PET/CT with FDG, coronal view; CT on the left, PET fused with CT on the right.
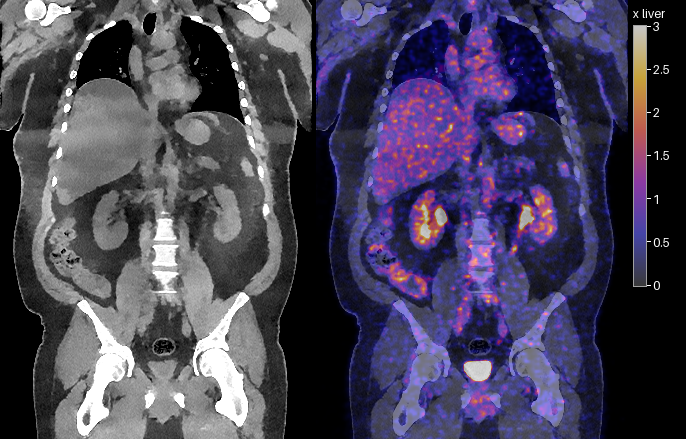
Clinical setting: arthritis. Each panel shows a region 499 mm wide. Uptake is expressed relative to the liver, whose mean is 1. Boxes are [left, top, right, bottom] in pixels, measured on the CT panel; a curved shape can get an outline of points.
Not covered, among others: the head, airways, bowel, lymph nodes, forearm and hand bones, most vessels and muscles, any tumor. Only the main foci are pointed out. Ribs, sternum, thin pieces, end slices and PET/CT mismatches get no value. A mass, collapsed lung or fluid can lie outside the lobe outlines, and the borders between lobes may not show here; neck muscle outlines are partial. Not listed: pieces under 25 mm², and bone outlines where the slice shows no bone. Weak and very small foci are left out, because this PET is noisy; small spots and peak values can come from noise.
The plane lies in the middle of the trunk.
Outlined structures:
- Left adrenal: [186, 164, 193, 172]
- Bladder: [147, 360, 176, 374]; peak above the display maximum of 3 x liver
- Left kidney: [213, 184, 240, 240]; about 1.6 x liver
- Right kidney: [93, 190, 127, 248]; about 1.9 x liver
- Liver: [57, 78, 162, 204] and [152, 143, 157, 149] and [202, 113, 212, 115]; mean uptake on this slice 1.1 times the whole liver's mean
- Lower lobe of the left lung: [191, 90, 243, 122]; about 0.2 x liver
- Middle lobe of the right lung: [77, 60, 129, 85]; about 0.4 x liver
- Upper lobe of the left lung: [180, 19, 237, 95]; about 0.3 x liver
- Upper lobe of the right lung: [80, 20, 131, 63]; about 0.3 x liver
- Pancreas: [198, 158, 219, 169]; about 0.6 x liver
- Spleen: [241, 159, 252, 174]; about 1.1 x liver
- Stomach with its contents: [175, 116, 209, 144]; about 1.3 x liver; in or next to it: peak above the display maximum of 3 x liver
- Heart muscle: [182, 79, 199, 103]; about 0.9 x liver
- Left atrium: [149, 69, 184, 99]; about 1.1 x liver
- Right atrium: [144, 93, 154, 100]
- Left ventricle: [182, 85, 187, 98]
- Aorta: [166, 164, 178, 202] and [151, 33, 174, 48]; about 1.0 x liver
- Right iliac artery: [147, 309, 152, 320]
- Left iliac vein: [182, 319, 190, 335] and [168, 295, 178, 305]; about 1.1 x liver
- Right iliac vein: [138, 280, 153, 334]; about 1.2 x liver
- IVC: [140, 139, 154, 182] and [147, 99, 158, 132]; about 1.0 x liver
- Portal or splenic vein: [196, 155, 207, 159]
- Pulmonary artery: [145, 49, 178, 68]; about 1.2 x liver
- Left gluteus medius: [239, 305, 262, 362]; about 0.3 x liver
- Right gluteus medius: [56, 318, 83, 373]; about 0.3 x liver
- Left gluteus minimus: [228, 314, 243, 364]; about 0.3 x liver
- Right gluteus minimus: [80, 313, 96, 355]; about 0.3 x liver
- Left iliopsoas muscle: outline 182,224 184,224 185,234 187,235 189,252 196,255 201,261 209,278 210,302 213,305 219,300 225,300 230,295 236,294 229,312 211,332 203,337 199,337 195,333 185,313 185,303 183,302 183,260 181,257 183,239 180,234; about 0.3 x liver
- Right iliopsoas muscle: [92, 261, 144, 344]; about 0.3 x liver
- Left iliac bone and acetabulum: outline 238,293 245,293 248,299 231,315 228,329 223,336 228,349 224,352 219,349 208,350 204,357 196,363 196,374 194,372 193,356 198,341 206,338 221,322 235,303; about 0.5 x liver
- Left ischiopubic ramus: [173, 391, 183, 407]; about 0.6 x liver
- Right iliac bone and acetabulum: outline 83,299 86,300 106,332 117,343 126,345 130,350 132,369 129,375 127,375 128,365 126,363 121,362 113,355 103,355 99,352 102,343 96,332 93,319 77,305; about 0.5 x liver
- Right ischiopubic ramus: [145, 390, 153, 407]
- Left femur: [200, 349, 247, 425]; about 0.4 x liver
- Right femur: [77, 353, 123, 434]; about 0.3 x liver
- Left humerus: [266, 0, 276, 10]
- Right humerus: [25, 0, 46, 19]; about 0.3 x liver
- Left scapula: [238, 0, 270, 20]; about 0.5 x liver
- Right scapula: [40, 1, 69, 25]; about 0.4 x liver
- Vertebrae (parts of three levels): [154, 218, 174, 238] and [152, 244, 177, 264] and [154, 270, 176, 280]; about 0.9 x liver
- Right ribs: [103, 21, 114, 29] and [86, 34, 93, 39] and [76, 53, 81, 59] and [70, 70, 76, 78] and [66, 89, 71, 95] and [63, 104, 69, 112] and [62, 123, 65, 132] and [56, 149, 61, 158] and [52, 178, 56, 185]
- Left ribs: [190, 16, 201, 23] and [214, 26, 221, 32] and [227, 45, 231, 50] and [232, 63, 237, 69] and [238, 81, 243, 88] and [241, 99, 246, 107] and [244, 115, 249, 124] and [249, 138, 253, 148] and [259, 166, 262, 177] and [263, 205, 268, 215]
On PET there is increased uptake at [202, 205, 217, 229], [218, 195, 227, 204] and [226, 209, 235, 217], in or next to the left kidney (brightest of these: peak above the display maximum of 3 x liver). Increased uptake in or close to the right kidney lies at [99, 201, 116, 243], [118, 206, 130, 225] and [118, 229, 122, 235]; brightest of these: peak above the display maximum of 3 x liver.
Further areas of uptake in the abdomen or pelvis: [77, 276, 90, 280]; up to 2.9 x liver.